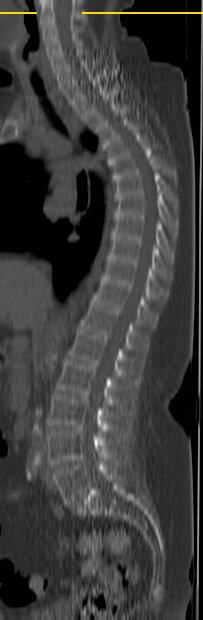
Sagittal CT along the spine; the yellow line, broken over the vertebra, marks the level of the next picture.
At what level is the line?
The line crosses the C2 vertebral body.
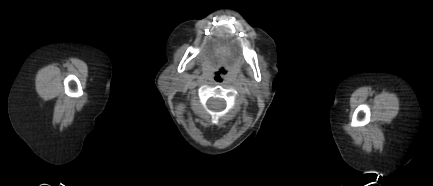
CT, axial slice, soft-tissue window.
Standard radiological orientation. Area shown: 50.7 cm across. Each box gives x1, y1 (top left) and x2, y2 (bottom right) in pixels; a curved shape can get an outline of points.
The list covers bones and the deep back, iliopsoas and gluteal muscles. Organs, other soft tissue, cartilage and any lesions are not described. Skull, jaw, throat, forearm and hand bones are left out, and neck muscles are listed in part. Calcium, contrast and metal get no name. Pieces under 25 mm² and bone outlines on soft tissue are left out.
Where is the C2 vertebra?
At x1=199 y1=86 x2=236 y2=122.
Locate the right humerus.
At x1=63 y1=74 x2=81 y2=96.
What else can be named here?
Left humerus: x1=352 y1=104 x2=370 y2=125